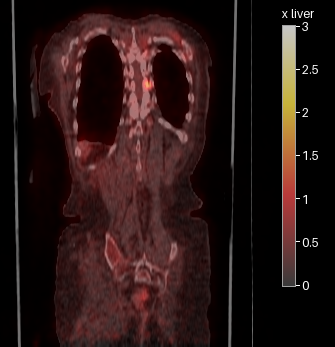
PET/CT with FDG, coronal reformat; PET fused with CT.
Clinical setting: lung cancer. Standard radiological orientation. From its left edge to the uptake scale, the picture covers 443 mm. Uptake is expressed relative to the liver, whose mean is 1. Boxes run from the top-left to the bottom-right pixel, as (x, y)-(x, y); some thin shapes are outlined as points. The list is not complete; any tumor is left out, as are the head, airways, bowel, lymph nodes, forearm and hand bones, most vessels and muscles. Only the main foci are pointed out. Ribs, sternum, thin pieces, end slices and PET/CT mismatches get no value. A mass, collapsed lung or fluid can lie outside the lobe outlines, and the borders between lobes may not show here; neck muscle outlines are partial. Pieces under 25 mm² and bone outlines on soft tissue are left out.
The plane lies in the back part of the trunk.
Anatomy and uptake:
- Liver: (81, 144)-(85, 149)
- Lower lobe of the left lung: (154, 47)-(187, 121); about 0.2 x liver
- Lower lobe of the right lung: (78, 38)-(122, 143); about 0.1 x liver
- Upper lobe of the right lung: (92, 38)-(101, 43)
- Left paraspinal muscles: (141, 125)-(175, 190) and (147, 219)-(168, 265) and (136, 28)-(150, 49); about 0.3 x liver
- Right paraspinal muscles: (101, 131)-(140, 262) and (114, 25)-(130, 46); about 0.4 x liver
- Left gluteus maximus: (156, 263)-(181, 346); about 0.3 x liver
- Right gluteus maximus: (73, 241)-(127, 346); about 0.3 x liver
- Left iliac bone: (169, 244)-(176, 258)
- Right iliac bone: (105, 234)-(120, 268); about 0.6 x liver
- Sacrum: (115, 253)-(167, 290); about 0.4 x liver
- Left scapula: (183, 41)-(191, 58)
- Right scapula: outline (76, 38) (77, 43) (72, 44) (72, 49) (70, 50) (67, 56) (66, 68) (63, 68) (62, 56) (64, 56) (65, 53) (68, 52) (68, 50) (70, 49) (71, 41) (75, 41)
- Vertebrae (parts of 10 levels): (132, 28)-(134, 33) and (132, 34)-(135, 46) and (148, 38)-(150, 43) and (118, 41)-(124, 49) and (129, 44)-(139, 55) and (125, 53)-(151, 65) and (129, 66)-(132, 77) and (143, 78)-(150, 96) and (129, 81)-(134, 90) and (128, 94)-(137, 118) and (141, 94)-(152, 118) and (125, 119)-(131, 124) and (130, 122)-(142, 133) and (129, 134)-(131, 137) and (136, 141)-(139, 152) and (136, 156)-(140, 171)
- Right ribs: (85, 28)-(105, 40) and (114, 41)-(117, 46) and (78, 50)-(84, 55) and (120, 53)-(125, 62) and (76, 63)-(80, 74) and (124, 66)-(127, 77) and (76, 78)-(79, 90) and (125, 78)-(129, 87) and (73, 97)-(77, 108) and (123, 97)-(126, 102) and (73, 119)-(77, 130) and (119, 119)-(123, 124) and (108, 144)-(115, 155) and (75, 147)-(80, 155) and (91, 166)-(94, 168)
- Left ribs: (155, 38)-(172, 43) and (151, 50)-(159, 55) and (174, 50)-(185, 62) and (147, 63)-(151, 71) and (186, 72)-(191, 83) and (149, 78)-(153, 87) and (189, 94)-(193, 102) and (152, 94)-(155, 102) and (186, 113)-(190, 121) and (159, 119)-(170, 127) and (177, 131)-(186, 143)